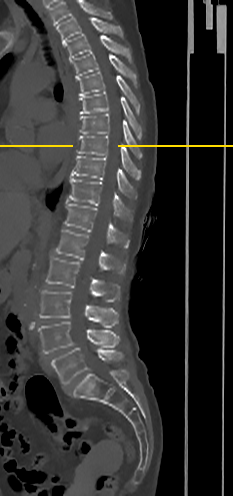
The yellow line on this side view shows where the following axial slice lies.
The line crosses the T9 vertebral body.
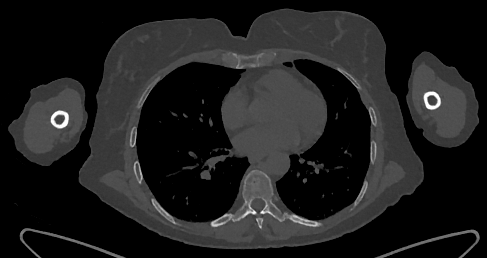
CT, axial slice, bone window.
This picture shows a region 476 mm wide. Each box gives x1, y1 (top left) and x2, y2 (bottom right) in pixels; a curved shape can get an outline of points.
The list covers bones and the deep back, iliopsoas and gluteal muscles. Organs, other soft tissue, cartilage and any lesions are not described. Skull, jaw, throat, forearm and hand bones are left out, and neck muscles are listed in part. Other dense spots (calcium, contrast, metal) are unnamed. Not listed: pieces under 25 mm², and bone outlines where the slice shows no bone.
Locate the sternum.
At x1=234 y1=55 x2=260 y2=68.
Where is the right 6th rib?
At x1=131 y1=128 x2=136 y2=147.
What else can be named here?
Part of T8: x1=256 y1=218 x2=262 y2=227
T9 vertebra: x1=230 y1=170 x2=286 y2=221
Right deep back muscles: x1=220 y1=217 x2=256 y2=235
Left 7th rib: x1=371 y1=142 x2=376 y2=164
Left 8th rib: x1=351 y1=182 x2=367 y2=210
Right 8th rib: x1=152 y1=199 x2=181 y2=226
Left deep back muscles: x1=265 y1=217 x2=299 y2=235
Left humerus: x1=424 y1=90 x2=441 y2=109
Right 9th rib: x1=209 y1=211 x2=234 y2=226
Right humerus: x1=49 y1=109 x2=68 y2=128
Right 7th rib: x1=134 y1=162 x2=142 y2=184
Right 5th rib: x1=137 y1=79 x2=157 y2=109
Left 5th rib: x1=339 y1=70 x2=361 y2=90
Left 6th rib: x1=369 y1=108 x2=376 y2=125
Left 9th rib: x1=281 y1=209 x2=317 y2=226